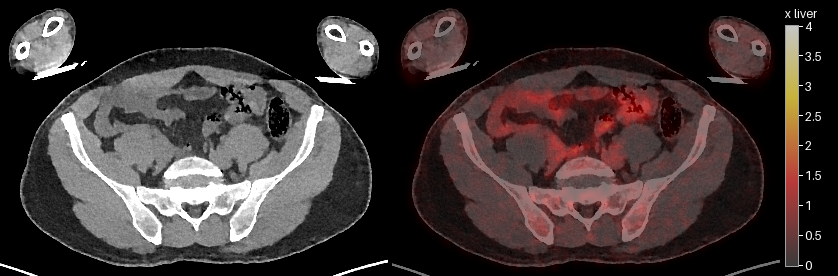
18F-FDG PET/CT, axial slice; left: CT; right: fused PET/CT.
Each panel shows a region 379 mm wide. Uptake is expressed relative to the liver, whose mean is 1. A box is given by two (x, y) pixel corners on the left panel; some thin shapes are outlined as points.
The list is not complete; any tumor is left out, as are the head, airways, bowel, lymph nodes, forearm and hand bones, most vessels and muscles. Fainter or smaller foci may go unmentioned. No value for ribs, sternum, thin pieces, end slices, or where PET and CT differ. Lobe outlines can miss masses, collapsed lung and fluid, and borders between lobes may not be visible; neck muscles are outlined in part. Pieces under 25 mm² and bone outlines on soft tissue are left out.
Pelvic level.
Right iliac artery: (153, 136)-(166, 149). The left iliac vein is at (209, 147)-(231, 169), mean uptake 0.8 times the liver's. Right iliac vein, (155, 147)-(171, 167), mean uptake 0.9 times the liver's. Left deep back muscles, (201, 216)-(226, 244), mean uptake 0.2 times the liver's. Right deep back muscles (164, 217)-(191, 244): mean uptake 0.4 times the liver's. Left gluteus maximus, (250, 205)-(306, 244), mean uptake 0.3 times the liver's. Right gluteus maximus, (72, 202)-(139, 247), mean uptake 0.3 times the liver's. The left gluteus medius is at outline (327, 127) (336, 133) (337, 150) (326, 183) (279, 212) (263, 213) (264, 202) (272, 191) (315, 155), mean uptake 0.2 times the liver's. Right gluteus medius outline (53, 142) (107, 191) (122, 200) (128, 218) (112, 216) (64, 186) (50, 156): mean uptake 0.2 times the liver's. Right gluteus minimus: (61, 131)-(77, 163). Left iliopsoas (223, 116)-(306, 175): mean uptake 0.2 times the liver's. The right iliopsoas is at (81, 127)-(154, 183), mean uptake 0.2 times the liver's. Left ilium, outline (313, 104) (322, 106) (322, 114) (315, 126) (312, 149) (264, 196) (249, 234) (231, 241) (231, 218) (250, 195) (251, 182) (270, 178) (290, 165) (304, 143), mean uptake 0.6 times the liver's. Right ilium, outline (65, 112) (74, 115) (81, 143) (92, 163) (113, 181) (134, 187) (138, 200) (160, 222) (160, 244) (142, 237) (121, 196) (76, 157) (69, 130) (62, 122) (62, 113), mean uptake 0.6 times the liver's. Sacrum, (136, 181)-(250, 229), mean uptake 0.5 times the liver's. The vertebra is at (165, 158)-(220, 175), mean uptake 0.7 times the liver's.